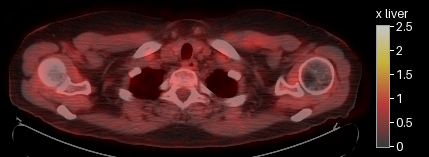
FDG PET/CT, transverse slice; fused image.
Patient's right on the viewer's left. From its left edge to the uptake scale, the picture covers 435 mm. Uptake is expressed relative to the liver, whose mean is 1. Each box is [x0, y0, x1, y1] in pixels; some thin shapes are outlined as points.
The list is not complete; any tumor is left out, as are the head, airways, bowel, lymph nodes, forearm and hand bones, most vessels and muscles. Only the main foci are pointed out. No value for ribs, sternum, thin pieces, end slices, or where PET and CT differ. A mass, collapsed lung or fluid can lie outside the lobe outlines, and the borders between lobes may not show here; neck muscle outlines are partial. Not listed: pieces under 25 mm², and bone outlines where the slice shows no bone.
Lower neck and top of the chest.
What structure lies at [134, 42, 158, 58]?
Right clavicle.
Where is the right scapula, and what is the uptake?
At [56, 79, 90, 95] and [56, 105, 74, 118]; about 0.5 x liver.
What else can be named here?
Vertebrae (parts of two levels): [170, 68, 196, 86] and outline 174,85 178,87 174,94 180,102 184,103 192,92 190,89 194,88 198,94 208,99 208,103 194,101 182,107 171,100 161,99 160,96
Right lobe of the thyroid: [172, 39, 182, 54]
Right paraspinal muscles: [153, 102, 177, 120]; about 0.4 x liver
Right humerus: [37, 56, 68, 90]; about 0.3 x liver
Left ribs: [228, 72, 239, 80] and [199, 84, 210, 94] and [223, 95, 244, 105]
Upper lobe of the right lung: [130, 68, 162, 98]
Left paraspinal muscles: [186, 103, 209, 122]; about 0.5 x liver
Right ribs: [129, 69, 140, 77] and [160, 78, 170, 90] and [120, 90, 132, 100]
Left humerus: [298, 57, 333, 95]; about 0.2 x liver
Left lobe of the thyroid: [183, 39, 201, 52]
Left scapula: [274, 77, 304, 96] and [293, 108, 311, 120]; about 0.6 x liver
Upper lobe of the left lung: [207, 71, 235, 97]
Left clavicle: [213, 41, 239, 60]